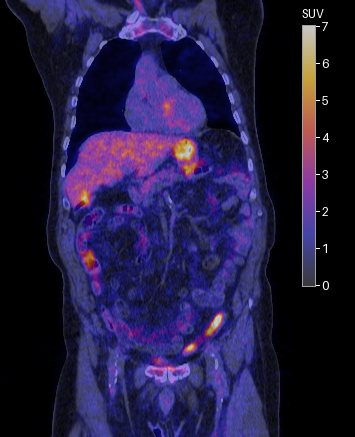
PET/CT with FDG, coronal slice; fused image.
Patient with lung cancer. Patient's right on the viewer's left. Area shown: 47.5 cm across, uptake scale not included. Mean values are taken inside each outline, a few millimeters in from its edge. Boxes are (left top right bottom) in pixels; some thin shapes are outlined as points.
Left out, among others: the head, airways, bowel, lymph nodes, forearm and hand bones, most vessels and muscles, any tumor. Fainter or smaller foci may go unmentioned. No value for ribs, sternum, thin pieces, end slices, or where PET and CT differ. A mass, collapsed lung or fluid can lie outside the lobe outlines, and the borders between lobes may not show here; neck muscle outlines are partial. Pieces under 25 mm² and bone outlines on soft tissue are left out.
The plane lies in the middle of the trunk.
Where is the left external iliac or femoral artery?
At (207 345 222 372).
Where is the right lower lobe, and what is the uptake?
Outline 83,126 113,126 115,128 113,130 93,132 79,143 76,146 75,162 65,172 68,160 67,148 74,128 82,128; SUVmean 0.5, well below the liver.
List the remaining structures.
Left pubic bone: (168 364 189 382); SUVmean 2.2
Portal and splenic vein: (154 180 172 187) and (126 169 133 173)
Liver: (66 131 181 205); SUVmean 3.0 away from the focus
Right atrium: (124 84 153 130); SUVmean 1.5, below the liver
Myocardium: (158 92 205 132); SUVmean 1.9, below the liver
Left iliopsoas: (225 315 249 370); SUVmean 1.2
Urinary bladder: (157 360 162 363)
Right femoral vein: (117 356 125 376)
Left lower lobe: (210 118 238 134)
Right pubic bone: (145 366 165 382); SUVmean 2.5
Left ribs: (196 41 202 50) and (211 58 216 67) and (222 75 228 83) and (229 94 233 104) and (234 113 239 123) and (241 131 247 143) and (248 159 251 170) and (250 189 255 198)
Right clavicle: (127 11 137 22)
Stomach: (174 139 198 168); SUVmean 5.1, above the liver
Right ventricle: (149 107 164 132)
Right middle lobe: (76 90 128 130); SUVmean 0.5, well below the liver
Right iliopsoas: (89 347 96 361)
Main pulmonary artery: (158 73 177 95); SUVmean 1.6, below the liver
Right external iliac or femoral artery: (109 347 119 385); SUVmean 1.5, below the liver
Sternum: (132 17 175 38)
Left femoral vein: (203 351 214 376); SUVmean 1.0, well below the liver
Left upper lobe: (162 39 231 123); SUVmean 0.6, well below the liver
Aorta: (135 56 158 100); SUVmean 1.8, below the liver
Pancreas: outline 162,169 172,169 183,177 178,181 170,181 167,177 156,179 153,182 155,190 151,195 151,202 149,205 142,205 140,200 138,202 141,184; SUVmean 2.0, below the liver
Left ilium: (249 298 251 307)
Right ribs: (119 28 125 38) and (100 41 106 48) and (87 58 92 67) and (76 77 81 85) and (72 98 76 106) and (71 116 75 128) and (63 137 68 149) and (60 165 64 175) and (62 199 69 207)
Left ventricle: (168 98 200 128); SUVmean 2.0, below the liver
Right upper lobe: (79 39 139 98); SUVmean 0.5, well below the liver
A focus of increased uptake lies at the edge of the liver, at (81 191 87 203); peak SUV 6.8 in this picture.
Further areas of uptake in the abdomen or pelvis: (206 313 221 335), (85 251 92 265) and (186 343 194 350); highest among them: peak above SUV 7, the top of the scale.